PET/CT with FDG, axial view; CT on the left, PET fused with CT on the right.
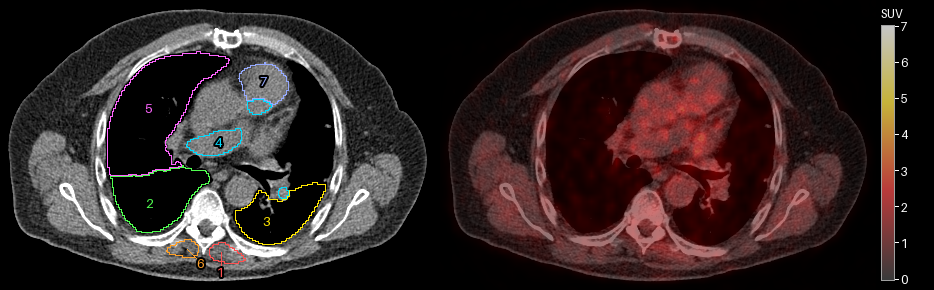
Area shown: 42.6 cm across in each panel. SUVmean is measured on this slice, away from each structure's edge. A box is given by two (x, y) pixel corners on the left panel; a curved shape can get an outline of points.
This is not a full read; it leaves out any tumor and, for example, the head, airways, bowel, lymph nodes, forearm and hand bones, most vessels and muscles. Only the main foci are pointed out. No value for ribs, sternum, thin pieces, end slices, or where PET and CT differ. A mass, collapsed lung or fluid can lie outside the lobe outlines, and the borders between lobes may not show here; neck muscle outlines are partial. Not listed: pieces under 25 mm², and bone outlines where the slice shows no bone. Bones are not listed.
The slice passes through the chest.
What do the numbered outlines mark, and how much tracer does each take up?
1: left paraspinal muscles, mean SUV 1.4
2: lower lobe of the right lung, mean SUV 0.6
3: lower lobe of the left lung, mean SUV 0.8
4: pulmonary artery, mean SUV 1.5
5: upper lobe of the right lung, mean SUV 0.5
6: right paraspinal muscles, mean SUV 0.6
7: right ventricle, mean SUV 1.4
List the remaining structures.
Upper lobe of the left lung: (276, 62)-(334, 189); mean SUV 0.7
Aorta: (198, 85)-(240, 123) and (224, 176)-(255, 207); mean SUV 1.6